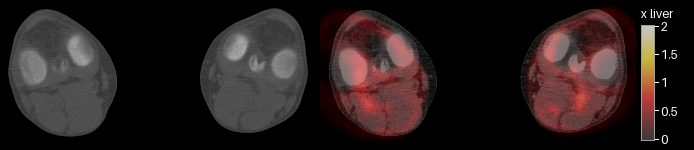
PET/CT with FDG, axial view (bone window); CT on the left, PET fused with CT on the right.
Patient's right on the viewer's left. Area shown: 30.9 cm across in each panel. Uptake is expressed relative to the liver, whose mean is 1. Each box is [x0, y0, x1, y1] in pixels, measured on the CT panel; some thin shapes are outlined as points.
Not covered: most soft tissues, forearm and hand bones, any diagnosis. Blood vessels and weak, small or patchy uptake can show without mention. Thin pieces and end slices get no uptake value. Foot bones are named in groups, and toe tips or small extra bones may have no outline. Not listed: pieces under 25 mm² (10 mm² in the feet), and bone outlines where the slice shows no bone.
Level of the knees.
[{"structure": "left femur", "location": "[269, 47, 297, 82] and [222, 31, 251, 64]", "uptake": "mean uptake 0.2 times the liver's"}, {"structure": "right femur", "location": "[19, 47, 48, 87] and [64, 33, 95, 69]", "uptake": "mean uptake 0.3 times the liver's"}, {"structure": "left tibia", "location": "[247, 54, 265, 77]"}, {"structure": "right tibia", "location": "[53, 61, 68, 73]"}]